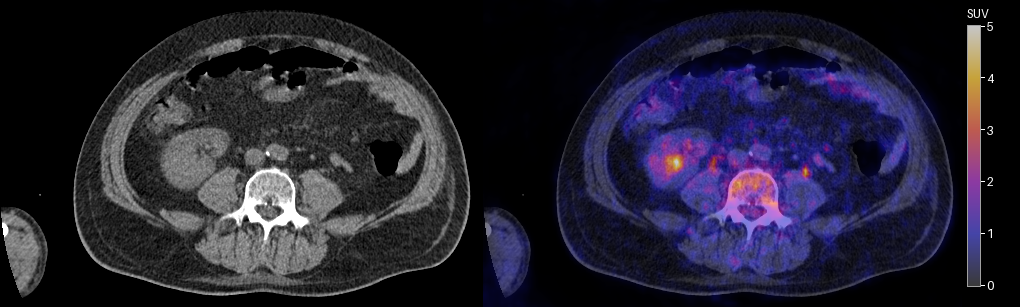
[18F]FDG PET/CT, transverse slice; left: CT; right: fused PET/CT.
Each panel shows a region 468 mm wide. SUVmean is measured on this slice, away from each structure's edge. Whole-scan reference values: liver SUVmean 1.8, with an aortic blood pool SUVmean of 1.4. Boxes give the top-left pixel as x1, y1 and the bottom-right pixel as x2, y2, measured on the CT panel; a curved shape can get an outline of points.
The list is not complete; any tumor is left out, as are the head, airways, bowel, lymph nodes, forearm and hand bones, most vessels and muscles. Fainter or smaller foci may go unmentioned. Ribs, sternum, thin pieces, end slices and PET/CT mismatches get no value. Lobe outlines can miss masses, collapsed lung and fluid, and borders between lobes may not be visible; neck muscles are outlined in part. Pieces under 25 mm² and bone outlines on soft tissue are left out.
Abdominal level.
Anatomy and uptake:
Right kidney: x1=163 y1=129 x2=227 y2=188; SUVmean 1.9, similar to the liver
Aorta: x1=271 y1=145 x2=287 y2=158
Inferior vena cava: x1=244 y1=149 x2=263 y2=163; SUVmean 1.3, below the liver
Left deep back muscles: x1=271 y1=229 x2=327 y2=273; SUVmean 0.8
Right deep back muscles: x1=200 y1=224 x2=260 y2=271; SUVmean 0.7
Left psoas: x1=301 y1=171 x2=339 y2=216; SUVmean 0.9
Right psoas: x1=198 y1=168 x2=239 y2=210; SUVmean 1.1
Vertebra: x1=222 y1=170 x2=307 y2=239; SUVmean 2.4
On PET there is increased uptake at x1=190 y1=158 x2=196 y2=167, in or next to the right kidney (peak above SUV 5, the top of the scale).